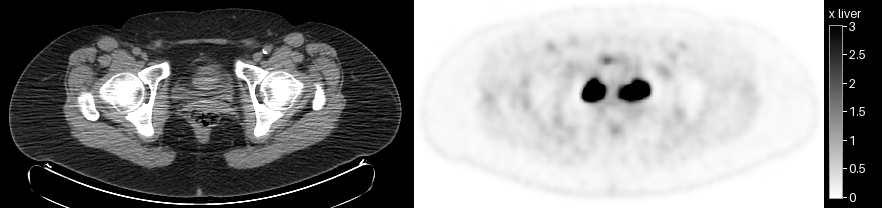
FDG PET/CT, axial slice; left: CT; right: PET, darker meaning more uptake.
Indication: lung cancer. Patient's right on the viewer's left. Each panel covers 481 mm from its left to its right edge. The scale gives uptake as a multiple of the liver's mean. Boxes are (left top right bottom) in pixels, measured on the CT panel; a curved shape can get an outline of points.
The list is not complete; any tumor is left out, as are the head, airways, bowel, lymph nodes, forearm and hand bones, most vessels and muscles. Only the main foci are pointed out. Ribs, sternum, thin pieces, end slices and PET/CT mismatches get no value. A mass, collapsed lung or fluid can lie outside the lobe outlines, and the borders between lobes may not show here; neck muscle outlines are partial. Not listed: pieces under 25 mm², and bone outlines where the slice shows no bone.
The slice passes through the pelvis.
Urinary bladder (218 72 231 96) and (172 85 189 99): peak over 3 x liver, where the scale ends. Left external iliac or femoral artery at (262 46 271 54). Right external iliac or femoral artery at (133 48 140 55). The left external iliac or femoral vein is at (253 52 262 61). The right external iliac or femoral vein is at (141 52 147 59). Left gluteus maximus outline 336,100 340,104 339,113 326,134 261,165 244,168 230,165 229,153 270,141: mean uptake 0.3 times the liver's. Right gluteus maximus, outline 73,113 87,122 106,126 147,147 167,152 172,160 165,165 146,166 89,145 73,132 70,124, mean uptake 0.3 times the liver's. The right gluteus medius is at (69 79 80 101). The left iliopsoas is at (266 46 293 69), mean uptake 0.3 times the liver's. Right iliopsoas (111 49 135 67): mean uptake 0.4 times the liver's. Left acetabulum, superior pubic ramus and ischium outline 239,62 267,72 263,81 255,86 256,99 261,104 279,109 282,114 260,136 254,134 257,118 248,85 237,74: mean uptake 0.6 times the liver's. Right acetabulum, superior pubic ramus and ischium, outline 163,63 167,65 167,75 160,80 155,90 150,118 152,134 147,136 140,133 126,116 140,107 150,94 149,86 140,79 138,73, mean uptake 0.6 times the liver's. Left femur (261 71 302 110) and (313 87 324 109): mean uptake 0.2 times the liver's. Right femur, (100 73 144 113) and (79 94 98 119), mean uptake 0.3 times the liver's.